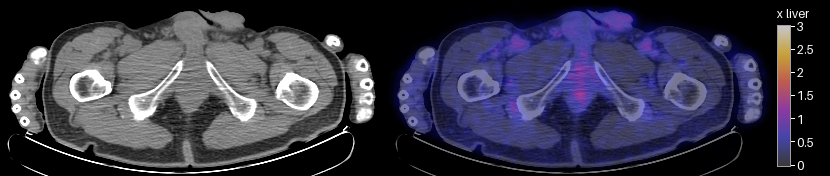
PET/CT with FDG, axial slice; left: CT; right: fused PET/CT.
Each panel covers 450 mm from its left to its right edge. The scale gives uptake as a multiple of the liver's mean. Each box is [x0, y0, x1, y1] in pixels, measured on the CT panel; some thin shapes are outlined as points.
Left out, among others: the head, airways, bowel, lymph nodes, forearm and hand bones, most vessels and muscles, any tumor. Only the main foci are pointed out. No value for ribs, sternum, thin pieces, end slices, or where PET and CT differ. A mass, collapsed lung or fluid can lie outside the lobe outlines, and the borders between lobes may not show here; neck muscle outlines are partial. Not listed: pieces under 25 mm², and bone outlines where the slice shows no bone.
The slice passes through the pelvis.
Left gluteus maximus, [205, 116, 295, 148], about 0.3 x liver. Right gluteus maximus, [74, 107, 170, 147], about 0.3 x liver. Left iliopsoas muscle at [274, 60, 289, 75]. The right iliopsoas muscle is at [99, 60, 110, 71]. Left ischiopubic ramus and ischium outline 205,62 209,62 236,93 255,101 256,106 250,118 241,121 233,115: about 0.3 x liver. The right ischiopubic ramus and ischium are at outline 180,61 181,70 157,96 152,113 142,120 135,119 129,98 154,89, about 0.3 x liver. Left femur [277, 72, 318, 110]: about 0.2 x liver. Right femur, [69, 69, 110, 101], about 0.3 x liver.